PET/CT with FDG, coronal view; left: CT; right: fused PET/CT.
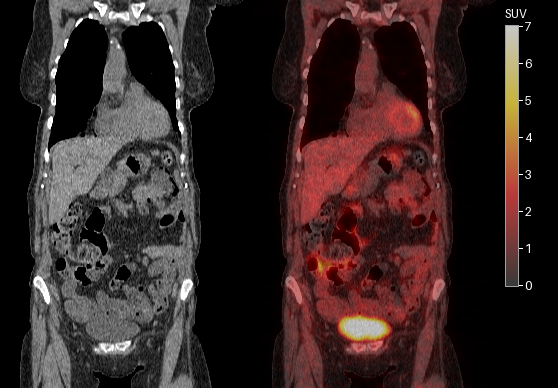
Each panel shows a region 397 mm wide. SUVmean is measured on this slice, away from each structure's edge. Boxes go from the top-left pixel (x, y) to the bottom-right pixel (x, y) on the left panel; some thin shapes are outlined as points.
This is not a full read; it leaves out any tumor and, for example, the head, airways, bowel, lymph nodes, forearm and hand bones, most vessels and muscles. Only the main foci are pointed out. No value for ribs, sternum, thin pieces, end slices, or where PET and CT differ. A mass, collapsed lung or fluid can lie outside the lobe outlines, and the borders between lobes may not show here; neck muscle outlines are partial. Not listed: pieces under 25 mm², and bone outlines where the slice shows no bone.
The plane lies in the front part of the trunk.
[{"structure": "urinary bladder", "location": "(88, 311) to (139, 340)", "uptake": "peak over SUV 7, where the scale ends"}, {"structure": "liver", "location": "(48, 135) to (128, 224)", "uptake": "SUVmean about 1.9"}, {"structure": "right lower lobe", "location": "(49, 141) to (53, 147)"}, {"structure": "right middle lobe", "location": "(50, 94) to (100, 141)", "uptake": "SUVmean about 0.3, well below the liver"}, {"structure": "left upper lobe", "location": "(122, 22) to (178, 128)", "uptake": "SUVmean about 0.3, well below the liver"}, {"structure": "right upper lobe", "location": "(55, 19) to (106, 98)", "uptake": "SUVmean about 0.3, well below the liver"}, {"structure": "pancreas", "location": "(108, 171) to (126, 192)"}, {"structure": "stomach", "location": "(115, 154) to (149, 177) and (91, 169) to (112, 198)", "uptake": "SUVmean about 1.3, below the liver"}, {"structure": "myocardium", "location": "(136, 99) to (170, 136)", "uptake": "SUVmean about 2.4, above the liver"}, {"structure": "right atrium", "location": "(94, 96) to (107, 126)", "uptake": "SUVmean about 1.1, below the liver"}, {"structure": "left ventricle", "location": "(144, 107) to (165, 132)", "uptake": "SUVmean about 2.2, above the liver"}, {"structure": "right ventricle", "location": "(104, 88) to (148, 138)", "uptake": "SUVmean about 1.4, below the liver"}, {"structure": "aorta", "location": "(103, 47) to (124, 93)", "uptake": "SUVmean about 1.2, below the liver"}, {"structure": "pulmonary artery", "location": "(130, 82) to (141, 87)"}, {"structure": "left iliopsoas", "location": "(174, 307) to (178, 318)"}, {"structure": "right iliopsoas", "location": "(51, 304) to (57, 327)"}, {"structure": "left ilium", "location": "(180, 279) to (192, 299)", "uptake": "SUVmean about 1.5"}, {"structure": "left pubic bone near the pubic tubercle", "location": "(115, 341) to (129, 350)"}, {"structure": "right ilium", "location": "(33, 276) to (49, 303)", "uptake": "SUVmean about 1.6"}, {"structure": "right pubic bone near the pubic tubercle", "location": "(99, 343) to (112, 351)"}, {"structure": "left clavicle", "location": "(132, 4) to (143, 18)", "uptake": "SUVmean about 1.2"}, {"structure": "right clavicle", "location": "(94, 2) to (106, 16)"}, {"structure": "sternum", "location": "(107, 11) to (130, 20)"}, {"structure": "right ribs", "location": "(75, 19) to (82, 25) and (64, 39) to (68, 48) and (55, 56) to (59, 63) and (51, 69) to (55, 78) and (52, 94) to (55, 106) and (48, 116) to (51, 128) and (45, 148) to (47, 160)"}, {"structure": "left ribs", "location": "(147, 15) to (150, 21) and (158, 22) to (162, 31) and (169, 47) to (171, 53) and (172, 62) to (176, 66) and (174, 77) to (178, 87) and (175, 99) to (178, 108) and (179, 122) to (182, 132) and (181, 154) to (182, 160)"}]
Further areas of uptake in the abdomen or pelvis: (66, 262) to (69, 271); peak SUV 4.5 in this picture.